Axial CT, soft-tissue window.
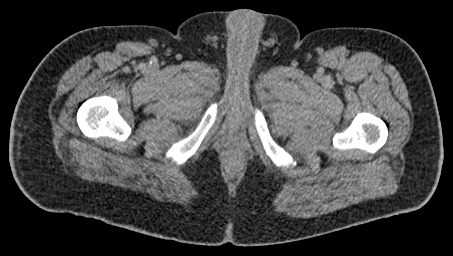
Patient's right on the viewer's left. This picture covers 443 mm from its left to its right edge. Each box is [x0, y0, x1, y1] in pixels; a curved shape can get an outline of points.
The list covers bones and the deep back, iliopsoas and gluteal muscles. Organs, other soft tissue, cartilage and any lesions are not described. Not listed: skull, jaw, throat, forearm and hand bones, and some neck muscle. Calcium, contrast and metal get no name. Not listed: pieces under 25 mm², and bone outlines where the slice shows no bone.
Pelvis.
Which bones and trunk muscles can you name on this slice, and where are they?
[{"structure": "left inferior pubic (ischiopubic) ramus and ischium", "location": "outline 256,109 263,115 272,141 291,157 294,164 276,165 267,154 256,130"}, {"structure": "right inferior pubic (ischiopubic) ramus and ischium", "location": "outline 215,103 214,121 194,153 180,164 167,156 175,143 196,130 207,109"}, {"structure": "left femur", "location": "[333, 112, 387, 152]"}, {"structure": "right femur", "location": "[77, 96, 130, 140]"}, {"structure": "left gluteus maximus", "location": "[278, 162, 394, 214]"}, {"structure": "right gluteus maximus", "location": "[64, 141, 192, 201]"}]